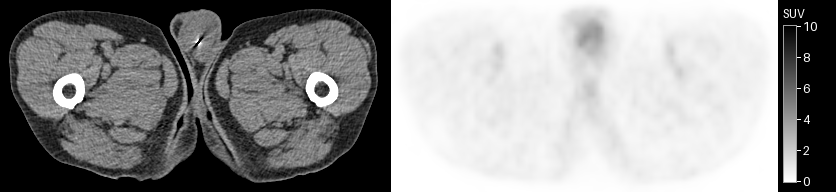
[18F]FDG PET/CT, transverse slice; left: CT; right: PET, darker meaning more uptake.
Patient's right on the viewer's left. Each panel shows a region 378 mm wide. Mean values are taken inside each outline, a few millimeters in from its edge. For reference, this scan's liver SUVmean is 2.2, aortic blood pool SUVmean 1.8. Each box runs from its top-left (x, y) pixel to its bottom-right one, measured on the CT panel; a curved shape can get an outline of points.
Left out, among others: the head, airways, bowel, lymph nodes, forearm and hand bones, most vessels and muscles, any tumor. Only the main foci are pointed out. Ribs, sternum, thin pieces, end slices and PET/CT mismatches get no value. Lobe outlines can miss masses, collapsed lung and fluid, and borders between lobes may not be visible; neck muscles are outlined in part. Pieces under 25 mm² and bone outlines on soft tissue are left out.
Upper thighs.
Outlined structures:
- Left gluteus maximus: (276, 118) to (330, 163); mean SUV 0.5
- Right gluteus maximus: (65, 123) to (138, 165); mean SUV 0.5
- Left femur: (306, 72) to (338, 106); mean SUV 0.8
- Right femur: (53, 73) to (84, 108); mean SUV 0.7